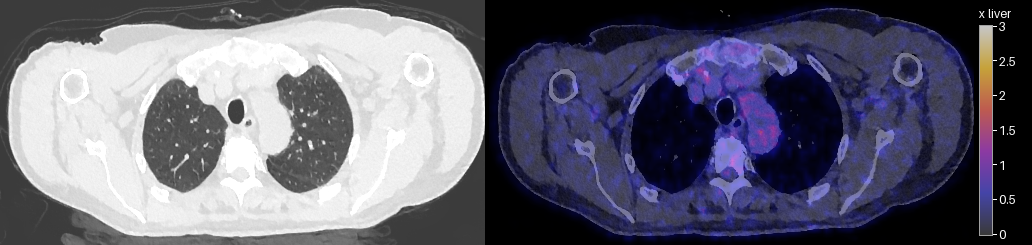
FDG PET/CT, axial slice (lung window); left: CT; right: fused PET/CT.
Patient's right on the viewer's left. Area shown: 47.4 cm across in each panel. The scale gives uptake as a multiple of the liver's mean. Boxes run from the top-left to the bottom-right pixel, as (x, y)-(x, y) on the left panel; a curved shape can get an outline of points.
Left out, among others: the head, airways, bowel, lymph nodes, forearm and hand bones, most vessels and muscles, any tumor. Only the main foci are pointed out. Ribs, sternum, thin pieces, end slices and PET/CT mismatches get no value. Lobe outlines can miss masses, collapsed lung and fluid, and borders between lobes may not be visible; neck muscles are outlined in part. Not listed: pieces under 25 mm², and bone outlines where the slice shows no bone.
Chest.
[{"structure": "left lower lobe", "location": "(268, 161)-(320, 193)"}, {"structure": "left upper lobe", "location": "(268, 61)-(354, 186)", "uptake": "mean uptake 0.2 times the liver's"}, {"structure": "right upper lobe", "location": "(142, 77)-(227, 193)", "uptake": "mean uptake 0.1 times the liver's"}, {"structure": "aorta", "location": "(254, 95)-(291, 154)", "uptake": "mean uptake 0.8 times the liver's"}, {"structure": "left deep back muscles", "location": "(245, 189)-(276, 211)", "uptake": "mean uptake 0.3 times the liver's"}, {"structure": "right deep back muscles", "location": "(205, 189)-(236, 212)", "uptake": "mean uptake 0.3 times the liver's"}, {"structure": "left humerus", "location": "(406, 52)-(433, 85)", "uptake": "mean uptake 0.2 times the liver's"}, {"structure": "right humerus", "location": "(59, 69)-(87, 102)", "uptake": "mean uptake 0.2 times the liver's"}, {"structure": "left scapula", "location": "outline (391, 131) (402, 131) (405, 134) (402, 145) (391, 152) (382, 182) (376, 191) (354, 212) (352, 210) (358, 198) (368, 194) (383, 173) (387, 156) (387, 135)", "uptake": "mean uptake 0.3 times the liver's"}, {"structure": "right scapula", "location": "outline (88, 141) (101, 141) (104, 144) (110, 185) (126, 206) (141, 213) (144, 222) (125, 208) (111, 191) (102, 161) (88, 154)", "uptake": "mean uptake 0.3 times the liver's"}, {"structure": "sternum", "location": "(207, 37)-(274, 63)"}, {"structure": "vertebrae (parts of two levels)", "location": "(231, 136)-(255, 149) and (222, 142)-(260, 205)", "uptake": "mean uptake 0.6 times the liver's"}, {"structure": "right ribs", "location": "(177, 52)-(200, 86) and (140, 82)-(156, 111) and (136, 153)-(144, 172) and (150, 187)-(166, 201)"}, {"structure": "left ribs", "location": "(279, 44)-(307, 74) and (318, 53)-(340, 78) and (350, 133)-(358, 161) and (321, 182)-(340, 200)"}]